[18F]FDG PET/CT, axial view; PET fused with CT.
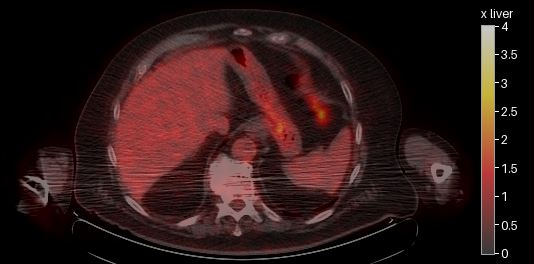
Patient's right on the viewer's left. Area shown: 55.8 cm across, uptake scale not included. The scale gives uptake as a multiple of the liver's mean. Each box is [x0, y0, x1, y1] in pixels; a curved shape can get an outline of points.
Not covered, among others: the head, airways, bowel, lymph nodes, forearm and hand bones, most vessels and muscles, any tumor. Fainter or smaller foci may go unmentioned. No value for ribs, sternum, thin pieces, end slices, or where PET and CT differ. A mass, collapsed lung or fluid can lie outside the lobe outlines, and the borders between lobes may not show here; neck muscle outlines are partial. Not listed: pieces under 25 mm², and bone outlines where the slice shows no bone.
The slice passes through the abdomen.
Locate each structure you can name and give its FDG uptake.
On this slice:
- Liver: [115, 48, 230, 195]; here 1.0 times the whole liver's mean
- Spleen: [283, 127, 349, 193]; mean uptake 0.8 times the liver's
- Stomach: outline 231,45 241,45 251,51 265,69 279,103 300,133 301,149 294,156 284,156 274,137 260,131 260,127 252,122 254,118 264,116 265,113 249,98 242,80 230,66 228,59; mean uptake 0.9 times the liver's; within 1 cm of its outline or inside it: peak uptake 2.0 times the liver's mean
- Aorta: [231, 137, 256, 158]; mean uptake 0.8 times the liver's
- Left deep back muscles: [242, 219, 285, 233]; mean uptake 0.2 times the liver's
- Right deep back muscles: [192, 218, 232, 234]; mean uptake 0.3 times the liver's
- Left humerus: [431, 163, 451, 182]; mean uptake 0.2 times the liver's
- Right humerus: [22, 176, 48, 204]
- Vertebrae (parts of two levels): [212, 165, 260, 222] and [234, 227, 240, 235]; mean uptake 0.7 times the liver's
- Right ribs: [114, 103, 119, 119] and [108, 146, 115, 166] and [125, 196, 147, 216] and [177, 216, 198, 226]
- Left ribs: [341, 83, 351, 104] and [356, 125, 361, 143] and [350, 165, 359, 182] and [262, 202, 281, 220] and [306, 209, 333, 223]
There is also increased uptake at [319, 111, 323, 117] (peak uptake 2.5 times the liver's mean), outside the named organs.